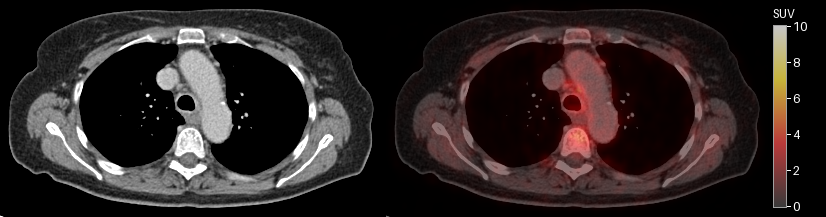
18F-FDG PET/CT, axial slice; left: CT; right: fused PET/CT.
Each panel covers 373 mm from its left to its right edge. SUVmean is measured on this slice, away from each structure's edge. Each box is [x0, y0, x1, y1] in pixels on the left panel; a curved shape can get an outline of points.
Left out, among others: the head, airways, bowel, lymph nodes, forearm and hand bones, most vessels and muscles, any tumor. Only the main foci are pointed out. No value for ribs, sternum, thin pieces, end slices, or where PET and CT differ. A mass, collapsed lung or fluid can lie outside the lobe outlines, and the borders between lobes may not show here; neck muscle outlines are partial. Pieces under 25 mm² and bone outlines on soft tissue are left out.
Thoracic level.
The left lower lobe is at [212, 150, 281, 172]. Left upper lobe [212, 44, 308, 157]: SUVmean about 0.4. The right upper lobe is at [81, 44, 183, 166], SUVmean about 0.4. The aorta is at [179, 50, 231, 141], SUVmean about 1.5. Left deep back muscles [192, 173, 224, 191]: SUVmean about 0.7. The right deep back muscles are at [149, 172, 183, 189], SUVmean about 0.8. Left scapula at [278, 135, 332, 185]. Right scapula at outline 48,123 53,123 57,126 71,150 93,168 100,177 71,154 63,140 48,130 46,127. Sternum at [178, 29, 203, 42]. Vertebra, [175, 128, 203, 157] and [169, 161, 206, 178], SUVmean about 3.5. Right ribs at [119, 36, 149, 49] and [75, 82, 81, 101] and [78, 128, 86, 147] and [99, 162, 123, 174]. The left ribs are at [230, 38, 245, 44] and [290, 65, 303, 83] and [309, 104, 314, 120] and [293, 136, 306, 160].
Focal uptake in the chest, near the midline, next to the aorta, at [179, 80, 194, 98]: peak SUV 3.6 in this picture. There is a focus of increased uptake in the chest, near the midline, next to the aorta (peak SUV 3.6 in this picture), at [190, 100, 197, 112].